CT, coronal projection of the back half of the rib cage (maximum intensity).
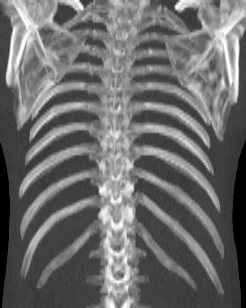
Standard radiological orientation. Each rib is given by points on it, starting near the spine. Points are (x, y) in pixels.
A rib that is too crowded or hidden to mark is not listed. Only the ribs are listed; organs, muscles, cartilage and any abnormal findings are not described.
Right 1st rib: (99, 8) (77, 14)
Right 2nd rib: (96, 18) (73, 25) (52, 37)
Right 3rd rib: (93, 33) (72, 35) (49, 45)
Right 4th rib: (91, 49) (70, 49) (48, 59)
Right 5th rib: (88, 68) (68, 69) (46, 78)
Right 6th rib: (87, 87) (66, 88) (44, 99)
Right 7th rib: (86, 105) (65, 108) (44, 119)
Right 8th rib: (86, 127) (65, 130) (44, 142)
Right 9th rib: (86, 148) (65, 154) (45, 166)
Right 10th rib: (86, 174) (66, 182) (46, 195)
Right 11th rib: (87, 202) (67, 210) (46, 226)
Right 12th rib: (88, 232) (68, 252) (48, 270)
Left 1st rib: (156, 13) (175, 19)
Left 2nd rib: (154, 22) (173, 28) (192, 39)
Left 3rd rib: (151, 36) (171, 41) (191, 50)
Left 4th rib: (149, 52) (169, 55) (189, 64)
Left 5th rib: (147, 69) (167, 70) (187, 79)
Left 6th rib: (145, 85) (166, 88) (186, 97)
Left 7th rib: (144, 104) (165, 109) (186, 119)
Left 8th rib: (144, 127) (165, 130) (186, 142)
Left 9th rib: (144, 149) (165, 156) (186, 168)
Left 10th rib: (145, 175) (166, 186) (187, 201)
Left 11th rib: (146, 201) (167, 219) (188, 239)
Left 12th rib: (146, 238) (168, 262) (190, 280)